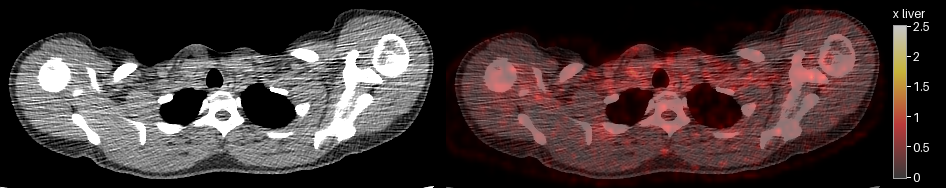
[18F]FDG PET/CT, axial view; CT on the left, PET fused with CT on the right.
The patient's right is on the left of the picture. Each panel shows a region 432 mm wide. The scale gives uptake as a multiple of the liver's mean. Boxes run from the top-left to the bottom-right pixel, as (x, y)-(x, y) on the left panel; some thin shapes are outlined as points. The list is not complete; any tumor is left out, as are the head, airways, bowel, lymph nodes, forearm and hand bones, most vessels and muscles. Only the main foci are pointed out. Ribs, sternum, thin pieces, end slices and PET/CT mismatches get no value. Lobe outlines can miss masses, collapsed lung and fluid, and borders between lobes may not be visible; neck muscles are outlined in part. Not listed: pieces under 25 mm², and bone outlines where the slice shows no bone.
The slice passes through the thoracic inlet.
[{"structure": "left upper lobe", "location": "(243, 86)-(291, 125)", "uptake": "mean uptake 0.2 times the liver's"}, {"structure": "right upper lobe", "location": "(166, 89)-(202, 121)"}, {"structure": "left deep back muscles", "location": "(227, 127)-(255, 151)", "uptake": "mean uptake 0.3 times the liver's"}, {"structure": "right deep back muscles", "location": "(188, 127)-(218, 151)", "uptake": "mean uptake 0.3 times the liver's"}, {"structure": "left clavicle", "location": "(291, 49)-(318, 62)"}, {"structure": "right clavicle", "location": "(113, 63)-(136, 81)"}, {"structure": "left humerus", "location": "(372, 34)-(409, 76)", "uptake": "mean uptake 0.4 times the liver's"}, {"structure": "right humerus", "location": "(38, 57)-(70, 93)", "uptake": "mean uptake 0.4 times the liver's"}, {"structure": "left scapula", "location": "outline (352, 50) (358, 52) (355, 65) (359, 69) (373, 69) (382, 81) (365, 86) (372, 100) (356, 117) (354, 132) (340, 140) (327, 137) (316, 147) (315, 132) (333, 121) (338, 109) (336, 105) (346, 89) (343, 71) (346, 57)", "uptake": "mean uptake 0.5 times the liver's"}, {"structure": "right scapula", "location": "(69, 67)-(101, 97) and outline (73, 114) (83, 115) (98, 136) (100, 141) (98, 144) (91, 142) (86, 133) (72, 120) and (137, 125)-(143, 141)", "uptake": "mean uptake 0.4 times the liver's"}, {"structure": "vertebrae (parts of two levels)", "location": "(211, 92)-(223, 97) and (194, 98)-(243, 136)"}, {"structure": "right ribs", "location": "(157, 94)-(172, 102) and (200, 101)-(207, 111) and (157, 123)-(181, 133)"}, {"structure": "left ribs", "location": "(270, 87)-(287, 94) and (296, 103)-(309, 114) and (267, 132)-(290, 137)"}]